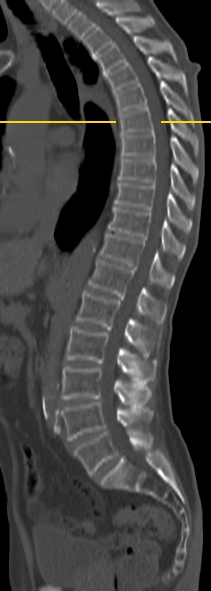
Sagittal CT along the spine; the yellow line, broken over the vertebra, marks the level of the next picture.
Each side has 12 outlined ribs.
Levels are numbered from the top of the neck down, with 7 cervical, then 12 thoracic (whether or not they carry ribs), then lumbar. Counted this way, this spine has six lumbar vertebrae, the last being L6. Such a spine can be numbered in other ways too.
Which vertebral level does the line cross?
The slice is at T7.
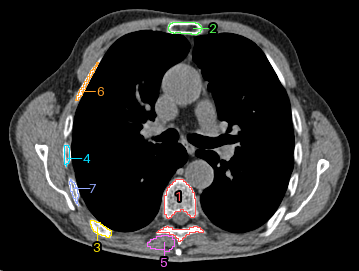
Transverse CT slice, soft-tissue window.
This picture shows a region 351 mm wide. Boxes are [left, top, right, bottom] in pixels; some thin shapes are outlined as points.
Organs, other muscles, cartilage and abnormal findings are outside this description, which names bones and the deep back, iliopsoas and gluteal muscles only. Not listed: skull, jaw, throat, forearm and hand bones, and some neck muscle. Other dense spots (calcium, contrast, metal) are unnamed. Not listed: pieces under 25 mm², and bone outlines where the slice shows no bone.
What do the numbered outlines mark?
1: T7 vertebra
2: sternum
3: right 7th rib
4: right 5th rib
5: right deep back muscles
6: right 3rd rib
7: right 6th rib
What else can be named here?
Part of T6: [176, 249, 180, 254]
Left 3rd rib: [267, 55, 285, 84]
Left 4th rib: [292, 110, 300, 134]
Left 5th rib: [295, 144, 300, 163]
Left 6th rib: [289, 175, 297, 195]
Left 7th rib: [263, 209, 283, 235]
Right 4th rib: [64, 116, 71, 137]
Left scapula: outline 321,159 326,160 328,166 320,174 313,194 296,214 285,218 286,214 295,211 313,190 316,184 317,164
Right scapula: outline 36,145 47,147 46,167 49,178 57,188 68,195 72,208 64,195 48,182 44,163 35,149
Left deep back muscles: [186, 235, 215, 249]